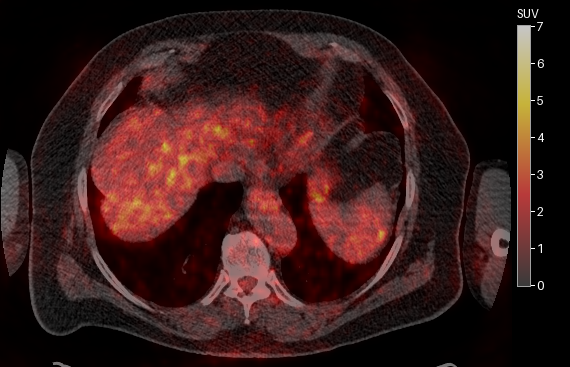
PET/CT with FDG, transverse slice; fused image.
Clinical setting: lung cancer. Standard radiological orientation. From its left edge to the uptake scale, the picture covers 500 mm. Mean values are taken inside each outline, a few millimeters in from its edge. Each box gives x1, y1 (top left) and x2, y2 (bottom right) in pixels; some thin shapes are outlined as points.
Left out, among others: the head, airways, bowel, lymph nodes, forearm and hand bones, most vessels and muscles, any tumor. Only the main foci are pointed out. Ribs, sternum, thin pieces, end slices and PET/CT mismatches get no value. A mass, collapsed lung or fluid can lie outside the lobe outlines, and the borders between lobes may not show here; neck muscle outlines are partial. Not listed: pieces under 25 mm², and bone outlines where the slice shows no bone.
Level of the lung bases and upper abdomen.
On this slice:
- Liver: x1=91 y1=102 x2=219 y2=238 and x1=231 y1=100 x2=251 y2=119; SUVmean 2.3
- Left lower lobe: outline 297,177 302,179 304,205 312,231 341,263 353,268 371,266 391,241 374,271 357,287 342,295 304,298 292,291 284,280 281,262 297,246 298,230 280,193 and x1=397 y1=179 x2=405 y2=213; SUVmean 0.6
- Right lower lobe: x1=87 y1=182 x2=242 y2=306; SUVmean 0.5
- Right middle lobe: outline 137,77 139,83 133,99 100,130 107,110 129,82
- Left upper lobe: x1=361 y1=77 x2=402 y2=143; SUVmean 0.4
- Spleen: x1=309 y1=184 x2=390 y2=261; SUVmean 1.8
- Stomach: x1=311 y1=173 x2=327 y2=190
- Myocardium: x1=281 y1=142 x2=300 y2=166
- Right ventricle: x1=240 y1=120 x2=271 y2=146
- Aorta: x1=251 y1=210 x2=297 y2=252; SUVmean 1.5
- Inferior vena cava: x1=212 y1=161 x2=243 y2=183; SUVmean 1.1
- Left deep back muscles: x1=252 y1=302 x2=308 y2=335; SUVmean 0.6
- Right deep back muscles: x1=183 y1=301 x2=242 y2=333; SUVmean 0.7
- Left humerus: x1=491 y1=229 x2=509 y2=256; SUVmean 0.6
- Vertebrae (parts of two levels): x1=223 y1=231 x2=268 y2=295 and x1=224 y1=293 x2=267 y2=315
- Right ribs: x1=97 y1=91 x2=117 y2=119 and x1=78 y1=171 x2=86 y2=210 and outline 95,253 99,254 105,266 127,293 153,310 129,300 107,280 95,261 and x1=203 y1=271 x2=228 y2=303
- Left ribs: x1=386 y1=91 x2=407 y2=127 and x1=406 y1=173 x2=413 y2=209 and outline 398,237 400,237 399,247 387,270 370,287 357,295 365,290 377,276 381,265 385,263 386,257 and outline 270,272 273,273 280,286 299,302 299,305 290,304 278,296 267,282 267,276